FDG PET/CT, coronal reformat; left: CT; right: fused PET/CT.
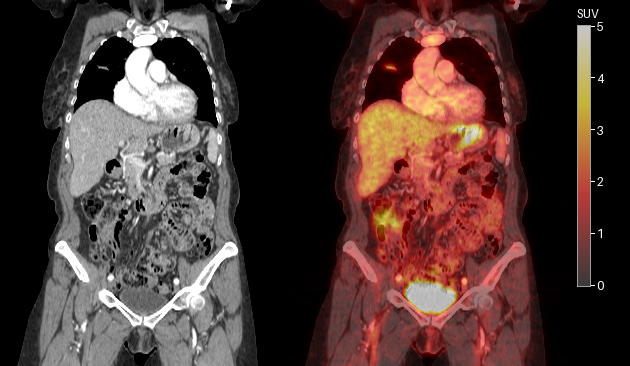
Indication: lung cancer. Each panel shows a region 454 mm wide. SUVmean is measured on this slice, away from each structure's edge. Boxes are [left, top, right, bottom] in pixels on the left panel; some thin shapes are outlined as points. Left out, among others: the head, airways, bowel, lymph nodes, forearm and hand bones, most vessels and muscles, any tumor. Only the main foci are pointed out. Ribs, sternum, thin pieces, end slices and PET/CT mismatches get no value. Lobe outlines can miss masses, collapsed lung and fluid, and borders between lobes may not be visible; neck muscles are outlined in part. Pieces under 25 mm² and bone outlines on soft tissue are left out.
The plane lies in the front part of the trunk.
Urinary bladder, [119, 287, 166, 314], peak above SUV 5, the top of the scale. Liver [70, 99, 165, 196]: SUVmean 2.9. Left lower lobe, [197, 94, 216, 125], SUVmean 0.5. Right lower lobe at [75, 96, 96, 108]. Right middle lobe [78, 75, 119, 100]: SUVmean 0.5. Left upper lobe [153, 38, 211, 97]: SUVmean 0.5. The right upper lobe is at [83, 38, 132, 78], SUVmean 0.6. Pancreas, [122, 161, 140, 196] and [157, 154, 174, 164], SUVmean 2.0. Spleen [207, 130, 216, 162]: SUVmean 1.8. Stomach, [158, 124, 199, 153], SUVmean 3.2; in or next to it: peak above SUV 5, the top of the scale. Myocardium outline 163,83 182,83 191,88 197,103 196,112 192,117 185,121 165,121 156,117 150,99 155,99 164,113 175,118 185,116 191,106 188,92 185,89 182,87 169,87 166,91 160,91 159,86: SUVmean 1.8. Right atrium, [112, 77, 143, 115], SUVmean 2.5. The left ventricle is at [151, 88, 190, 117], SUVmean 2.3. The right ventricle is at [140, 99, 156, 121]. The aorta is at [125, 47, 154, 95], SUVmean 2.2. Left external iliac artery at [173, 278, 178, 282]. Right external iliac artery: [107, 274, 112, 279]. Left external iliac or femoral vein at [173, 283, 179, 290]. The right external iliac or femoral vein is at [107, 280, 112, 286]. Portal and splenic vein: [127, 156, 150, 168] and [155, 152, 163, 159] and [118, 141, 124, 145]. Pulmonary artery [147, 60, 165, 80]: SUVmean 2.2. The left gluteus medius is at [224, 259, 238, 297], SUVmean 0.8. The left gluteus minimus is at [212, 261, 225, 299], SUVmean 0.8. Right gluteus minimus, [59, 257, 70, 279], SUVmean 0.9. Left iliopsoas, [179, 250, 218, 284] and [196, 306, 211, 331], SUVmean 0.9. The right iliopsoas is at [78, 255, 105, 292] and [73, 302, 89, 320], SUVmean 1.0. Left ilium, acetabulum and pubic bone outline 225,242 234,244 236,248 235,254 221,259 213,270 205,288 196,290 189,297 187,307 182,309 171,307 154,323 154,326 144,326 143,321 146,315 160,310 178,291 183,287 189,287 198,279 203,268 216,258 217,253 222,249: SUVmean 1.3. The right acetabulum and pubic bone are at outline 102,289 109,291 131,312 138,315 140,317 139,324 133,326 129,319 114,305 108,307 99,297, SUVmean 1.1. Right ilium outline 59,240 64,240 77,259 78,264 86,272 88,281 79,279 67,257 56,251 55,246: SUVmean 1.2. The left clavicle is at [157, 21, 166, 31]. Right clavicle at [127, 21, 133, 27]. Left femur: [190, 293, 204, 309]. Sternum at [133, 26, 155, 42]. The right ribs are at [117, 32, 119, 37] and [100, 39, 106, 44] and [90, 53, 93, 59] and [79, 66, 84, 72] and [75, 81, 77, 87] and [71, 98, 75, 104] and [66, 113, 70, 121] and [65, 137, 68, 149]. Left ribs: [171, 32, 179, 37] and [187, 39, 193, 44] and [200, 53, 204, 59] and [207, 66, 211, 74] and [212, 83, 213, 89] and [214, 98, 216, 106] and [216, 113, 220, 123] and [217, 135, 220, 144] and [217, 156, 220, 164].